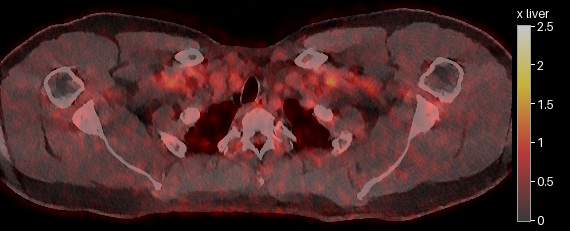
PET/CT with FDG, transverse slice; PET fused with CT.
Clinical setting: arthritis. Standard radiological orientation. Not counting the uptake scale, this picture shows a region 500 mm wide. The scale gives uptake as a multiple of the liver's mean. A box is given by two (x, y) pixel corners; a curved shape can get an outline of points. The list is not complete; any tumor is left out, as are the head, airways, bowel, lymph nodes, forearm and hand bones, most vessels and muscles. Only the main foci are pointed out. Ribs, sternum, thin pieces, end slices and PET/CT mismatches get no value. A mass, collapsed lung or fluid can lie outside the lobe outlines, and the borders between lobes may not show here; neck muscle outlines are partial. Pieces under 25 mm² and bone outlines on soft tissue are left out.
The slice passes through the thoracic inlet.
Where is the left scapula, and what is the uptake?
Outline (419, 96) (426, 97) (438, 108) (432, 129) (413, 138) (400, 164) (359, 198) (359, 192) (367, 183) (387, 173) (404, 155) (414, 116) (419, 109); mean uptake 0.4 times the liver's.
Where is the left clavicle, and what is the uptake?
At (292, 48)-(324, 67); mean uptake 0.3 times the liver's.
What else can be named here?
Right humerus: (44, 67)-(82, 107); mean uptake 0.1 times the liver's
Right clavicle: (178, 48)-(206, 64); mean uptake 0.2 times the liver's
Right scapula: outline (86, 102) (91, 102) (92, 112) (99, 120) (112, 152) (127, 165) (148, 174) (160, 187) (153, 187) (145, 175) (116, 159) (102, 139) (78, 129) (73, 122) (73, 113); mean uptake 0.4 times the liver's
Vertebrae (parts of two levels): (242, 110)-(272, 124) and outline (245, 126) (256, 130) (271, 126) (274, 136) (286, 140) (291, 147) (284, 150) (270, 148) (260, 167) (258, 159) (244, 148) (227, 155) (224, 152) (227, 146) (242, 138); mean uptake 0.6 times the liver's
Left ribs: (315, 104)-(333, 119) and (275, 124)-(295, 140) and (335, 134)-(353, 153)
Left humerus: (421, 57)-(463, 101); mean uptake 0.2 times the liver's
Right deep back muscles: (218, 152)-(256, 185); mean uptake 0.3 times the liver's
Right upper lobe: (179, 100)-(237, 152); mean uptake 0.2 times the liver's
Left upper lobe: (284, 97)-(334, 145); mean uptake 0.3 times the liver's
Right ribs: (180, 108)-(199, 123) and (158, 129)-(183, 156) and (218, 129)-(239, 149)
Left deep back muscles: (264, 151)-(299, 187); mean uptake 0.3 times the liver's